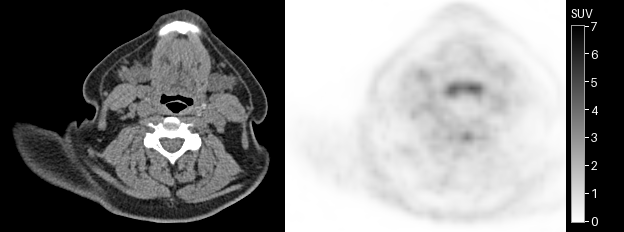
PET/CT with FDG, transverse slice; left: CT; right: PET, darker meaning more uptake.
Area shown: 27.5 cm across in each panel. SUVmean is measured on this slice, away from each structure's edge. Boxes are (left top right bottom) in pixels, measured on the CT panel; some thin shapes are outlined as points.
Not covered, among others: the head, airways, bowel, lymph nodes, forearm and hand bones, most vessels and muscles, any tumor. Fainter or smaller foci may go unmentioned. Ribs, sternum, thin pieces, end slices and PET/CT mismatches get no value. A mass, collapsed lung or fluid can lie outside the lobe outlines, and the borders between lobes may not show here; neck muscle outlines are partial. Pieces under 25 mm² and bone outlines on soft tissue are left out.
Level of the middle cervical spine.
Cervical vertebrae (parts of two levels) (165 118 178 123) and (143 124 199 163): SUVmean 1.6.
There is a focus of increased uptake at the level of the middle of the neck, near the midline, in front of the spine (peak SUV 4.6 in this picture), at (162 84 196 94).